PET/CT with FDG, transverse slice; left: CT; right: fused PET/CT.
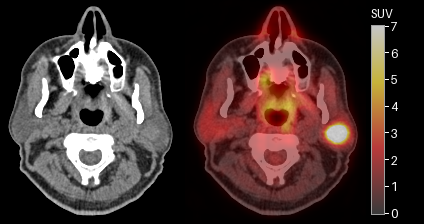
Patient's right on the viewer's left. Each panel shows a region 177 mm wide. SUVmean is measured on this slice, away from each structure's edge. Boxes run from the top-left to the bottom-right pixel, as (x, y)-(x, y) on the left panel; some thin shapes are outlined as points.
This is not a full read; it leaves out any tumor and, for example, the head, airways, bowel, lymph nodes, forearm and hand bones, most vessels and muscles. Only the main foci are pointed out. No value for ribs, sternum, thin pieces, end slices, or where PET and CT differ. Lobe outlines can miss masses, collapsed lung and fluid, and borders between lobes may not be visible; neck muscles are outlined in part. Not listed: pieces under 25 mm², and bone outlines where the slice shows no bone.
Level of the upper cervical spine.
Structures:
- Cervical vertebra: (64, 134)-(112, 184); SUVmean about 1.8
A focus of increased uptake lies at the level of the upper neck, far left of the midline, at (138, 121)-(165, 145); peak over SUV 7, where the scale ends. An area of increased uptake lies at the level of the upper neck, near the midline, next to the spine, covering (71, 69)-(126, 134); peak SUV 4.7 in this picture. A focus of increased uptake lies at the level of the upper neck, over 4 cm in front of the spine, at (104, 30)-(113, 38); peak SUV 3.0 in this picture. A focus of increased uptake lies at the level of the upper neck, over 4 cm in front of the spine, near the midline, at (76, 29)-(82, 35); peak SUV 2.9 in this picture.